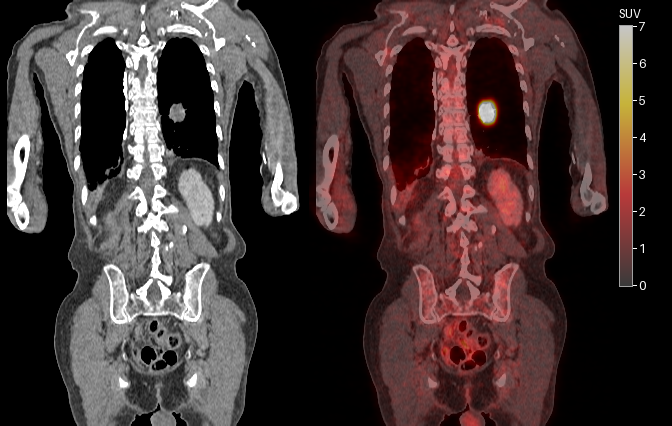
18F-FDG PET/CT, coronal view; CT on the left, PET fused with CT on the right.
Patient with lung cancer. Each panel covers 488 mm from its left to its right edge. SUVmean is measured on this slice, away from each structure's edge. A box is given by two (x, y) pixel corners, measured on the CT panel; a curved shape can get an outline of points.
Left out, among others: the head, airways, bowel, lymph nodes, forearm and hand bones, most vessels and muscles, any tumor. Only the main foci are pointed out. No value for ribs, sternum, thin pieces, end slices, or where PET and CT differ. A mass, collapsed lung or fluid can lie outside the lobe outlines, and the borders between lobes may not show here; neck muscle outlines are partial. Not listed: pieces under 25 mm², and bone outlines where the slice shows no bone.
The plane lies in the back part of the trunk.
| Structure | Location | Uptake |
|---|---|---|
| left kidney | (178, 169)-(213, 224) | SUVmean 2.2 |
| left lower lobe | (157, 39)-(217, 166) | SUVmean 0.4 |
| right lower lobe | (80, 53)-(125, 189) | SUVmean 0.6 |
| right upper lobe | (88, 39)-(118, 61) | - |
| left deep back muscles | (161, 220)-(192, 273) and (146, 9)-(164, 40) | SUVmean 0.9 |
| right deep back muscles | (115, 218)-(149, 280) and (121, 11)-(140, 42) | SUVmean 0.9 |
| left gluteus maximus | (190, 297)-(243, 423) | SUVmean 0.7 |
| right gluteus maximus | (70, 298)-(122, 425) | SUVmean 0.6 |
| left gluteus medius | (202, 272)-(219, 312) | SUVmean 0.7 |
| right gluteus medius | (94, 272)-(109, 311) | SUVmean 0.7 |
| left ilium | (183, 263)-(208, 320) | SUVmean 1.6 |
| left ischium | (187, 373)-(195, 386) | - |
| left hip bone | (188, 353)-(189, 357) | - |
| right ilium | (104, 265)-(128, 324) | SUVmean 1.4 |
| right ischium | (119, 379)-(126, 386) | - |
| sacrum | (124, 280)-(184, 320) | SUVmean 1.5 |
| left humerus | (271, 161)-(284, 204) | SUVmean 0.3 |
| right humerus | (7, 135)-(28, 205) | SUVmean 0.8 |
| left scapula | outline (208, 0) (216, 1) (211, 7) (203, 11) (202, 16) (211, 24) (214, 30) (214, 37) (223, 39) (223, 44) (219, 50) (215, 50) (213, 32) (209, 24) (205, 20) (199, 20) (199, 17) (191, 10) (182, 7) (182, 4) (202, 6) | SUVmean 0.9 |
| right scapula | outline (91, 11) (97, 13) (95, 22) (89, 27) (84, 28) (76, 45) (76, 57) (72, 65) (70, 65) (66, 54) (69, 51) (75, 50) (77, 38) (82, 28) (85, 24) (92, 22) | SUVmean 0.9 |
| vertebrae (parts of 16 levels) | (141, 6)-(144, 14) and (141, 23)-(144, 31) and (157, 28)-(163, 35) and (124, 30)-(126, 33) and (138, 36)-(148, 46) and (126, 43)-(156, 59) and (133, 58)-(138, 68) and (147, 58)-(151, 76) and (131, 79)-(140, 93) and (143, 79)-(152, 93) and (132, 94)-(155, 110) and (133, 111)-(156, 125) and (134, 128)-(158, 142) and (148, 145)-(160, 160) and (133, 146)-(142, 160) and (151, 163)-(161, 177) and (132, 165)-(141, 177) and (152, 184)-(165, 209) and outline (136, 186) (140, 188) (142, 194) (144, 195) (144, 213) (142, 211) (141, 199) (129, 198) (127, 196) (131, 194) and outline (157, 201) (167, 208) (170, 205) (175, 206) (177, 211) (163, 211) (159, 214) (158, 222) (160, 221) (161, 225) (161, 228) (161, 225) (159, 225) (159, 230) (152, 224) (149, 228) (143, 230) (148, 214) (151, 212) (156, 218) (159, 213) and (135, 205)-(141, 215) and (160, 220)-(167, 230) and (183, 225)-(184, 232) and (138, 227)-(141, 230) and (151, 233)-(158, 247) and (170, 242)-(172, 247) and (152, 248)-(159, 265) and outline (153, 266) (156, 266) (156, 269) (161, 276) (168, 276) (170, 278) (169, 284) (164, 280) (160, 279) (159, 277) (154, 277) (153, 275) (151, 275) (151, 270) | SUVmean 1.7 |
| right ribs | (94, 28)-(114, 35) and (115, 41)-(124, 50) and (82, 45)-(92, 55) and (126, 58)-(131, 67) and (77, 66)-(83, 76) and (123, 75)-(131, 85) and (75, 84)-(81, 95) and (129, 90)-(130, 98) and (75, 103)-(80, 117) and (129, 107)-(132, 115) and (129, 124)-(133, 134) and (75, 126)-(80, 142) and (128, 146)-(132, 153) and (74, 156)-(79, 168) and (127, 169)-(131, 177) and (82, 186)-(86, 202) and (90, 216)-(95, 224) | - |
| left ribs | (170, 24)-(200, 37) and (158, 41)-(164, 48) and (199, 45)-(207, 55) and (152, 56)-(156, 67) and (206, 64)-(213, 74) and (152, 71)-(155, 83) and (211, 81)-(217, 91) and (154, 88)-(156, 97) and (214, 101)-(219, 115) and (216, 126)-(220, 140) and (161, 146)-(163, 153) and (218, 154)-(222, 168) and (162, 167)-(164, 174) and (220, 186)-(223, 198) and (217, 212)-(219, 219) | - |
A focus of increased uptake lies in the left lung field, in or next to the left lower lobe, at (168, 99)-(187, 125); peak above SUV 7, the top of the scale.